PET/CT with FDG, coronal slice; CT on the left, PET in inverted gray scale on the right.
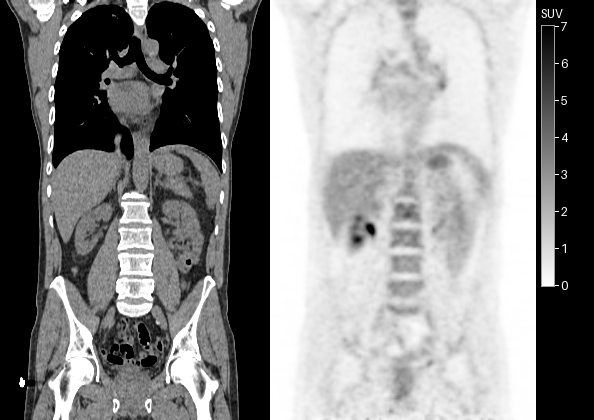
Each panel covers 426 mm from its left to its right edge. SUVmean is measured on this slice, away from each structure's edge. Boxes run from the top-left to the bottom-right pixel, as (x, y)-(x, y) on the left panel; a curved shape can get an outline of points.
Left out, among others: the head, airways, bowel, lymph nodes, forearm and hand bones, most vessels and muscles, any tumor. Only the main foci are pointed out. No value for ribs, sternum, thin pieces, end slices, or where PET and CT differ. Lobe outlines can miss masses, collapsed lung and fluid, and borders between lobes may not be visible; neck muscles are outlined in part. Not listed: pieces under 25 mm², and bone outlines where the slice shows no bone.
The plane lies in the middle of the trunk.
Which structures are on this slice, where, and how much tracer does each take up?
| Structure | Location | Uptake |
|---|---|---|
| left adrenal | (154, 174)-(164, 186) | - |
| right adrenal | (109, 178)-(115, 192) | - |
| left kidney | (162, 201)-(198, 237) | mean SUV 2.4 |
| right kidney | (74, 202)-(111, 254) | mean SUV 3.0 |
| liver | (51, 150)-(117, 241) and (159, 144)-(181, 151) and (121, 159)-(123, 162) | mean SUV 2.5 |
| lower lobe of the left lung | (149, 99)-(221, 170) | mean SUV 0.5 |
| lower lobe of the right lung | (52, 69)-(132, 166) | mean SUV 0.4 |
| middle lobe of the right lung | (88, 71)-(100, 80) and (71, 124)-(80, 134) | - |
| upper lobe of the left lung | (146, 2)-(216, 106) | mean SUV 0.5 |
| upper lobe of the right lung | (57, 6)-(132, 72) | mean SUV 0.5 |
| pancreas | (165, 180)-(191, 198) | mean SUV 2.0 |
| spleen | outline (179, 148) (187, 148) (197, 152) (206, 157) (213, 165) (219, 182) (218, 196) (213, 207) (209, 207) (206, 203) (200, 172) (188, 156) (179, 153) | mean SUV 2.0 |
| stomach with its contents | (153, 150)-(183, 175) | mean SUV 3.0 |
| left atrium | (111, 82)-(148, 113) | mean SUV 1.7 |
| aorta | (132, 135)-(150, 188) and (145, 39)-(158, 55) | mean SUV 2.1 |
| left iliac vein | (151, 306)-(166, 329) | mean SUV 1.8 |
| right iliac vein | (102, 307)-(114, 327) | - |
| IVC | (112, 133)-(122, 173) | - |
| pulmonary artery | (104, 67)-(133, 78) and (149, 60)-(163, 70) | mean SUV 1.8 |
| left gluteus medius | (203, 289)-(225, 366) | mean SUV 0.7 |
| right gluteus medius | (35, 291)-(61, 376) | mean SUV 0.8 |
| left gluteus minimus | (196, 317)-(214, 368) | mean SUV 0.8 |
| right gluteus minimus | outline (63, 313) (69, 322) (70, 328) (68, 344) (58, 365) (52, 370) (48, 370) (59, 344) | mean SUV 0.8 |
| left iliopsoas muscle | outline (156, 223) (164, 240) (164, 245) (174, 262) (178, 287) (176, 306) (181, 306) (184, 303) (187, 294) (195, 285) (199, 287) (197, 303) (183, 327) (175, 333) (170, 329) (168, 309) (158, 293) (157, 279) (153, 267) (155, 246) (151, 232) | mean SUV 0.8 |
| right iliopsoas muscle | (66, 221)-(117, 329) | mean SUV 0.8 |
| left iliac bone and acetabulum | outline (206, 276) (211, 277) (214, 284) (209, 289) (195, 322) (195, 342) (197, 343) (199, 359) (197, 361) (182, 359) (173, 367) (172, 378) (171, 376) (169, 381) (165, 381) (167, 376) (165, 367) (170, 357) (173, 339) (191, 318) (198, 305) (204, 277) | mean SUV 1.2 |
| left ischiopubic ramus | (145, 399)-(150, 411) | - |
| right iliac bone and acetabulum | outline (57, 276) (62, 277) (70, 308) (73, 309) (76, 318) (87, 328) (91, 336) (91, 348) (98, 366) (97, 381) (85, 363) (66, 359) (71, 328) (62, 298) (56, 289) (50, 286) (50, 283) | mean SUV 1.1 |
| right ischiopubic ramus | (113, 399)-(117, 411) | - |
| sacrum | (117, 302)-(150, 316) | mean SUV 2.5 |
| right clavicle | (77, 0)-(84, 5) | - |
| left femur | (170, 356)-(217, 419) | mean SUV 0.7 |
| right femur | (49, 356)-(92, 419) | mean SUV 0.7 |
| left humerus | (220, 0)-(242, 5) | - |
| right humerus | (27, 0)-(53, 10) | mean SUV 0.5 |
| left scapula | (221, 2)-(230, 8) | - |
| right scapula | (37, 4)-(54, 21) and (62, 0)-(67, 3) | mean SUV 1.4 |
| vertebrae (parts of 8 levels) | (126, 0)-(147, 6) and (129, 7)-(146, 21) and (137, 22)-(142, 23) and (124, 191)-(142, 196) and (120, 202)-(150, 222) and (118, 227)-(152, 248) and (118, 253)-(152, 275) and (116, 277)-(152, 299) | mean SUV 2.8 outside the focus |
| right ribs | (71, 11)-(80, 20) and (59, 26)-(65, 35) and (54, 43)-(58, 53) and (52, 64)-(56, 76) and (49, 86)-(53, 100) and (49, 107)-(54, 123) and (47, 135)-(52, 153) and (46, 161)-(50, 173) and (47, 186)-(50, 196) and (49, 216)-(52, 226) | - |
| left ribs | (195, 9)-(203, 18) and (208, 22)-(213, 31) and (214, 39)-(218, 50) and (217, 58)-(220, 70) and (217, 79)-(221, 91) and (217, 103)-(221, 121) and (221, 133)-(225, 147) and (222, 159)-(225, 171) and (220, 191)-(222, 201) and (215, 227)-(216, 233) | - |
On PET there is increased uptake at (82, 234)-(92, 243), (85, 216)-(91, 222) and (94, 223)-(104, 235), in or next to the right kidney (brightest of these: peak above the display maximum of SUV 7).
A focus of increased uptake lies in the spine, at (134, 210)-(141, 216); SUV up to 4.8 here.